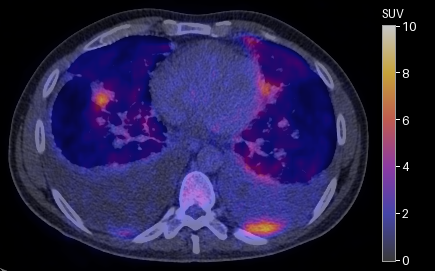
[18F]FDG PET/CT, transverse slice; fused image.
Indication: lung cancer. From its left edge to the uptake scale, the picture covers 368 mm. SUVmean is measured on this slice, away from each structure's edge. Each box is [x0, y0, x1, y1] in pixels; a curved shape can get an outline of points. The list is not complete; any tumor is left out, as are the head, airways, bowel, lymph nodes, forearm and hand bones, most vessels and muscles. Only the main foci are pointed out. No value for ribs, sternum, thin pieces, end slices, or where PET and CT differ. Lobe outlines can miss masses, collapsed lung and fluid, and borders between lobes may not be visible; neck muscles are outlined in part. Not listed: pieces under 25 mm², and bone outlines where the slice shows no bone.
Chest.
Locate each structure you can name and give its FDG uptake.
Anatomy and uptake:
- Heart muscle: outline 238,56 254,59 260,65 264,78 263,101 249,123 240,129 229,130 225,125 240,118 252,103 255,93 253,71 241,64 221,83 205,92 201,101 198,91 218,68; mean SUV 2.3
- Left atrium: [187, 105, 224, 133]; mean SUV 1.7
- Right atrium: [150, 65, 197, 123]; mean SUV 1.6
- Left ventricle: [202, 65, 254, 124]; mean SUV 1.7
- Right ventricle: [173, 41, 238, 92]; mean SUV 1.4
- Aorta: [196, 147, 223, 172]; mean SUV 1.8
- Left paraspinal muscles: [201, 231, 240, 252]; mean SUV 0.9
- Right paraspinal muscles: [155, 231, 191, 250]; mean SUV 0.8
- Sternum: [175, 23, 210, 34]
- Vertebrae (parts of two levels): [163, 172, 227, 238] and [191, 235, 198, 252]; mean SUV 2.5
- Right ribs: [84, 27, 121, 49] and [42, 70, 57, 97] and [36, 121, 44, 153] and outline 53,190 57,191 71,207 91,234 65,215 53,195 and outline 173,208 175,211 168,218 162,232 157,237 145,241 135,240 160,222
- Left ribs: [264, 33, 277, 41] and [316, 64, 332, 89] and [336, 114, 345, 144] and outline 333,179 335,179 335,184 331,198 320,214 309,223 313,217 313,210 and [233, 229, 264, 243]
Focal uptake in the chest, left of the midline, next to a left rib, at [244, 219, 281, 234]: SUV up to 8.0 here. Focal uptake in the chest, right of the midline, at [93, 90, 110, 111]: SUV up to 7.2 here. A focus of increased uptake lies in the chest, left of the midline, at [245, 38, 258, 45]; SUV up to 4.9 here.